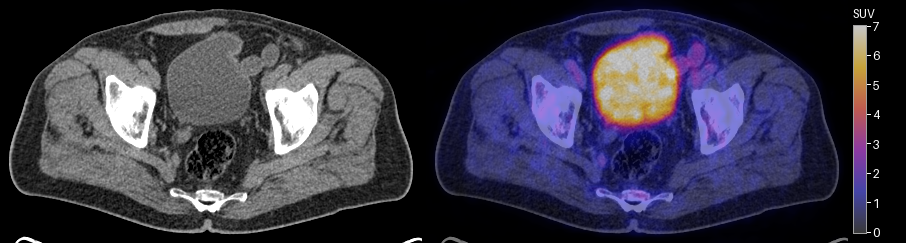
FDG PET/CT, axial view; CT on the left, PET fused with CT on the right.
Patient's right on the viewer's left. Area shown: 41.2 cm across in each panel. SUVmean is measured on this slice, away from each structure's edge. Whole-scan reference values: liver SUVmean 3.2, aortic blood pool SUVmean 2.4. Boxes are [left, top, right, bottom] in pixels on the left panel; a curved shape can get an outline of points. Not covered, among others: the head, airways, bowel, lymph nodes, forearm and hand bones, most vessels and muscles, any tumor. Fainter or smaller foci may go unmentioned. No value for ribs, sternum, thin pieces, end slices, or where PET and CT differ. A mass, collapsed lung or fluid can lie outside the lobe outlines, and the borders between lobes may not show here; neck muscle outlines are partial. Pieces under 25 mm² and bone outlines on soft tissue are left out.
Pelvis.
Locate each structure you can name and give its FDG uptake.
Urinary bladder, [167, 37, 250, 124], peak above SUV 7, the top of the scale. The left external iliac or femoral artery is at [276, 64, 290, 75]. Right external iliac or femoral artery at [138, 59, 149, 69]. Left external iliac or femoral vein: [262, 70, 278, 87]. The right external iliac or femoral vein is at [147, 67, 160, 86]. The left gluteus maximus is at [242, 154, 372, 214], SUVmean 0.7. The right gluteus maximus is at [44, 145, 170, 209], SUVmean 0.8. Left gluteus medius [304, 91, 374, 160]: SUVmean 0.9. Right gluteus medius [47, 84, 89, 146]: SUVmean 1.0. Left gluteus minimus outline 338,85 346,93 337,120 318,143 304,149 327,107 330,93: SUVmean 1.1. The right gluteus minimus is at [81, 81, 118, 138], SUVmean 1.2. The left iliopsoas is at [281, 58, 343, 87], SUVmean 0.9. The right iliopsoas is at [94, 53, 149, 86], SUVmean 1.0. Left ilium and acetabulum, [265, 84, 317, 153], SUVmean 1.5. Right ilium and acetabulum [105, 74, 155, 147]: SUVmean 1.6. Sacrum, [170, 188, 246, 210], SUVmean 1.7.